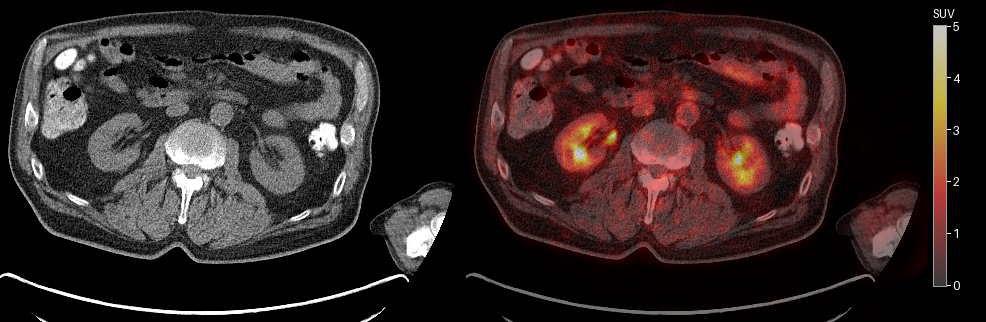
PET/CT with FDG, axial view; left: CT; right: fused PET/CT.
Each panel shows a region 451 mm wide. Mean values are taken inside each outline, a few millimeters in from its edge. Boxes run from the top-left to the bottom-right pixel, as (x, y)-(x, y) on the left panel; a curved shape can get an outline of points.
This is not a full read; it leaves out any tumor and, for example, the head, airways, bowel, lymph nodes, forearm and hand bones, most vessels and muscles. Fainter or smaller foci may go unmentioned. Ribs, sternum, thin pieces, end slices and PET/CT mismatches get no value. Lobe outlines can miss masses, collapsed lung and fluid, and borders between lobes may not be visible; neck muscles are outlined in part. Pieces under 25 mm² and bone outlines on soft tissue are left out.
Abdominal level.
Structures:
Left kidney: (250, 134)-(304, 193); SUVmean 2.0
Right kidney: (88, 113)-(141, 170); SUVmean 2.3
Aorta: (210, 102)-(232, 124); SUVmean 1.1
Inferior vena cava: (167, 102)-(187, 117); SUVmean 1.4
Left deep back muscles: (191, 191)-(264, 244); SUVmean 0.7
Right deep back muscles: (108, 182)-(177, 237); SUVmean 0.6
Left psoas: (227, 145)-(237, 177)
Right psoas: (147, 139)-(163, 167); SUVmean 0.7
Vertebrae (parts of two levels): (167, 147)-(223, 167) and (176, 174)-(201, 223) and (204, 174)-(209, 184); SUVmean 1.3
Right ribs: (25, 109)-(36, 124) and (31, 158)-(41, 178) and (67, 193)-(86, 203)
Left ribs: (343, 128)-(355, 141) and (335, 171)-(344, 193) and (291, 210)-(309, 220)
On PET there is increased uptake at (268, 154)-(275, 164), in or next to the left kidney (peak above SUV 5, the top of the scale). On PET there is increased uptake at (108, 147)-(118, 159) and (144, 132)-(148, 139), in or next to the right kidney (brightest of these: peak above SUV 5, the top of the scale).